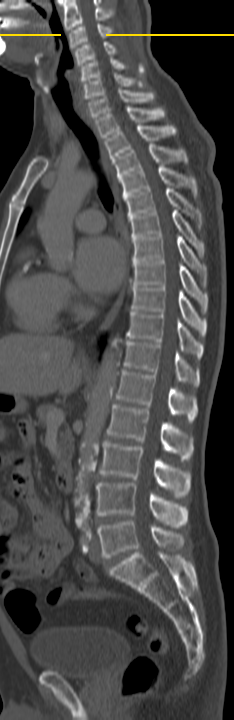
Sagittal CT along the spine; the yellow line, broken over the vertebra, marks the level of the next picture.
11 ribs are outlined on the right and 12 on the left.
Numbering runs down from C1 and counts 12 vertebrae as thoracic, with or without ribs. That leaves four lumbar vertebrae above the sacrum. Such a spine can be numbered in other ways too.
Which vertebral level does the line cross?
The line runs through the body of C3.
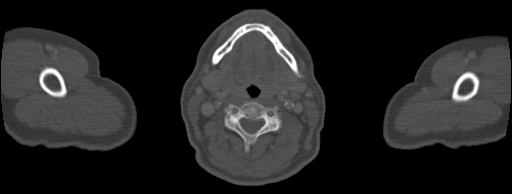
CT, axial slice, bone window.
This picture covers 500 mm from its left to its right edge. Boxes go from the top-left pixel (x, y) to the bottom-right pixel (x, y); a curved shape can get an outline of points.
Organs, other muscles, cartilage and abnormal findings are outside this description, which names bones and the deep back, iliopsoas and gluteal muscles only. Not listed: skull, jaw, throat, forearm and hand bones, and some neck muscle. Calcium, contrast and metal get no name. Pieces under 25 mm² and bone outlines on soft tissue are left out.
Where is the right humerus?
At (38, 66) to (66, 98).
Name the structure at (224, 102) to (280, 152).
C3.
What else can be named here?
Left humerus: (452, 71) to (479, 102)